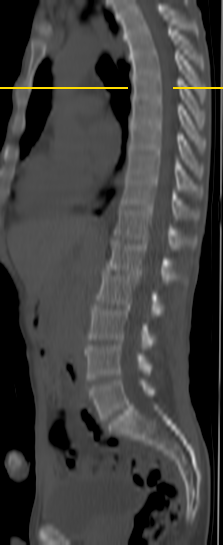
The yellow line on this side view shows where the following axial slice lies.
The line runs through the body of T7.
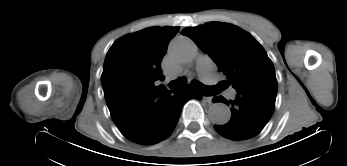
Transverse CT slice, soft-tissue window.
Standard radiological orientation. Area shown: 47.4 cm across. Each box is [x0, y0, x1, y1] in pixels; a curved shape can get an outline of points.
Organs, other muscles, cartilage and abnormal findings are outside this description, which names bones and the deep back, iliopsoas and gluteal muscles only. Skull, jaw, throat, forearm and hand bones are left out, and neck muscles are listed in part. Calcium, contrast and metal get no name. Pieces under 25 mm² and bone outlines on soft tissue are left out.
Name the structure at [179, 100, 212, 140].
T7 vertebra.
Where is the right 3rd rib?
At [104, 41, 112, 53].
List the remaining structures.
Sternum: [172, 16, 195, 25]
Left 5th rib: [276, 72, 280, 82]
Left 6th rib: [275, 95, 280, 108]
Left deep back muscles: [197, 138, 221, 152]
Right 6th rib: [103, 107, 109, 117]
Right 7th rib: [112, 127, 123, 141]
Left 3rd rib: [251, 33, 262, 43]
Left humerus: [304, 50, 320, 69]
Left 7th rib: [260, 122, 271, 139]
Right humerus: [35, 80, 51, 99]
Left scapula: outline 286,112 288,115 283,127 275,138 271,138 272,134
Right scapula: [97, 123, 113, 142]
Right 4th rib: [97, 67, 102, 78]
Left 4th rib: [268, 52, 275, 61]
Right 5th rib: [98, 88, 102, 98]
Part of T6: [191, 143, 194, 152]
Right deep back muscles: [167, 139, 190, 153]